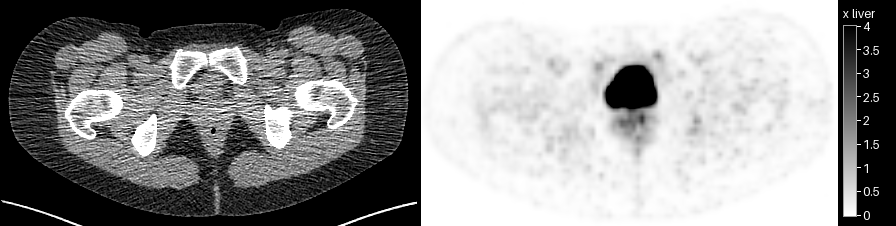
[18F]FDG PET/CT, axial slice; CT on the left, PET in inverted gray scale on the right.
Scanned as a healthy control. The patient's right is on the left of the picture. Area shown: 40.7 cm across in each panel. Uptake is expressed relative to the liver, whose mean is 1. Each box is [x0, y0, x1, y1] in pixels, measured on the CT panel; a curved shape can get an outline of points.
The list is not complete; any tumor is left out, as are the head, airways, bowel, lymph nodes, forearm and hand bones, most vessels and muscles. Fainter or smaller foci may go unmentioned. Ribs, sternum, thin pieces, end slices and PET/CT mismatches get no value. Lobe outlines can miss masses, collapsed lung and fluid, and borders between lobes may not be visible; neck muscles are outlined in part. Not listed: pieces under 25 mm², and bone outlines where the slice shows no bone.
Pelvis.
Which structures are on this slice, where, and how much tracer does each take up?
The urinary bladder is at [193, 73, 224, 99], peak over 4 x liver, where the scale ends. Right femoral artery: [130, 56, 135, 61]. Right femoral vein at [139, 58, 145, 63]. Left gluteus maximus, [233, 127, 359, 188], mean uptake 0.2 times the liver's. Right gluteus maximus, [66, 136, 195, 186], mean uptake 0.2 times the liver's. Left iliopsoas, [292, 55, 319, 75], mean uptake 0.3 times the liver's. Right iliopsoas, [102, 64, 125, 85], mean uptake 0.3 times the liver's. Left ischium, [264, 104, 291, 148], mean uptake 0.8 times the liver's. The left pubic bone is at [210, 47, 246, 85], mean uptake 0.8 times the liver's. Right pubic bone, [170, 50, 206, 89], mean uptake 0.8 times the liver's. Right ischium [132, 115, 157, 155]: mean uptake 0.7 times the liver's. The left femur is at [293, 80, 357, 128], mean uptake 0.4 times the liver's. Right femur, [65, 89, 123, 138], mean uptake 0.4 times the liver's.
On PET there is increased uptake at [183, 64, 236, 128], in or next to the urinary bladder (peak over 4 x liver, where the scale ends). The bladder's area of uptake on PET is larger than its outline on the CT.